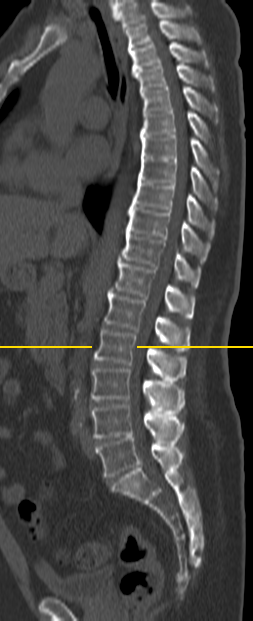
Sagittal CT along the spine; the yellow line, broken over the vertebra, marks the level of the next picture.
The line runs through the body of L2.
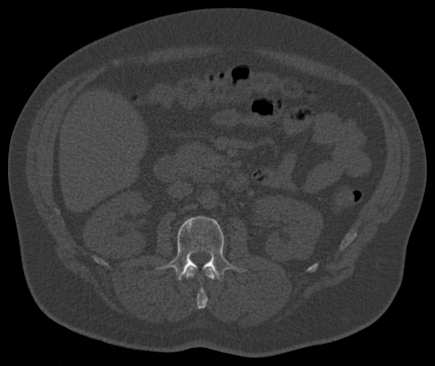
CT, axial slice, bone window.
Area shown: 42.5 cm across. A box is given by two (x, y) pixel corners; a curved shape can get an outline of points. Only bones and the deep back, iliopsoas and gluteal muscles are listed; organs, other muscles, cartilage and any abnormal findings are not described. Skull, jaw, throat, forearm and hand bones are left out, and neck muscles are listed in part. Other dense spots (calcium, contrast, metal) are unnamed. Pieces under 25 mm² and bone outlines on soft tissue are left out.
Structures:
Part of L1: (197, 288)-(207, 307) and (206, 268)-(213, 278) and (186, 268)-(193, 276)
L2 vertebra: (156, 216)-(245, 279)
Left 11th rib: (340, 220)-(358, 248)
Left 12th rib: (308, 263)-(318, 270)
Right 12th rib: (92, 256)-(107, 264)
Left deep back muscles: (209, 271)-(284, 321)
Right deep back muscles: (116, 273)-(193, 318)
Left psoas: (229, 219)-(247, 258)
Right psoas: (157, 216)-(172, 255)